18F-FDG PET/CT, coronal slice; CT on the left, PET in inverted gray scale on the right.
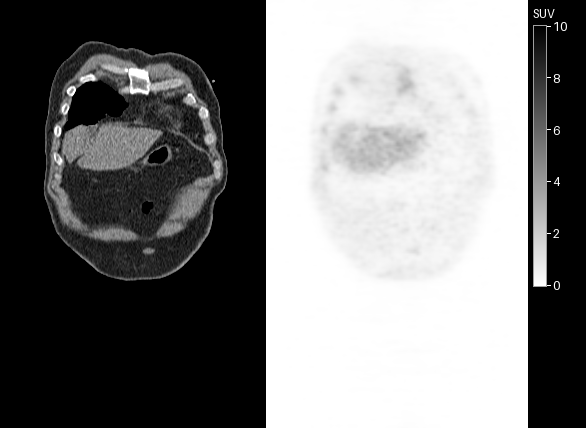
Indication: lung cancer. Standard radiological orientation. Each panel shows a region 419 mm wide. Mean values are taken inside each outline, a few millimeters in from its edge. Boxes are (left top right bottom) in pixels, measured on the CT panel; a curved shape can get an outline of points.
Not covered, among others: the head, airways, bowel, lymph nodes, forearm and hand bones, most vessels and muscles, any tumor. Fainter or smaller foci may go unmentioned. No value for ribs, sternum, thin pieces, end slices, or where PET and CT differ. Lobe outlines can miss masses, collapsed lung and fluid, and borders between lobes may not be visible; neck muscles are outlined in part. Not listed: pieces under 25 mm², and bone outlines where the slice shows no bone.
The plane lies in the front part of the trunk.
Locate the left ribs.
At (188 94 194 102) and (200 109 207 115).
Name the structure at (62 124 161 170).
Liver, SUVmean 2.4.
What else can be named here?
Right ribs: (80 75 95 82) and (68 86 74 95) and (62 105 68 114) and (54 126 60 136) and (54 154 60 162)
Right upper lobe: (77 83 121 98); SUVmean 0.7
Right middle lobe: (65 92 126 129); SUVmean 0.5
Sternum: (129 68 149 93)
Stomach: (139 145 170 164); SUVmean 0.8